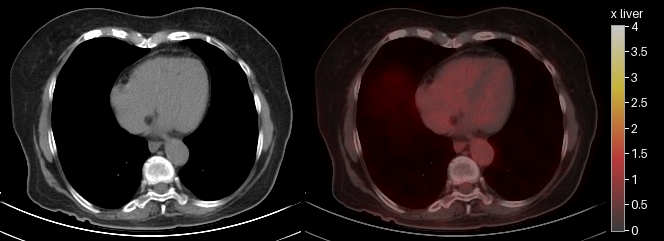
PET/CT with FDG, transverse slice; left: CT; right: fused PET/CT.
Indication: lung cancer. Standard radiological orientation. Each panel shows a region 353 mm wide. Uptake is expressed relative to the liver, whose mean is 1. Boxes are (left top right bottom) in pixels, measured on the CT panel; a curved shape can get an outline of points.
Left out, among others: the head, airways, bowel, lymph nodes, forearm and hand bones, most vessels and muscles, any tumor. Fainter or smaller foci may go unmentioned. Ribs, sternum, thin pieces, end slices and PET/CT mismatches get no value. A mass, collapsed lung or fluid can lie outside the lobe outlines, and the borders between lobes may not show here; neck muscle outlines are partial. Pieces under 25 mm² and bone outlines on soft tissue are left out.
Thoracic level.
Left lower lobe, (179 78 256 199), mean uptake 0.2 times the liver's. Right lower lobe (53 94 149 208): mean uptake 0.3 times the liver's. Right middle lobe (53 37 148 117): mean uptake 0.2 times the liver's. Left upper lobe outline 186,40 201,40 215,46 242,69 245,77 225,86 213,100 210,68 202,55 184,42: mean uptake 0.1 times the liver's. Myocardium at outline 190,57 200,60 208,71 209,96 198,122 188,130 179,130 176,127 187,122 200,104 204,90 201,67 194,62 185,63 178,70 158,112 153,101 174,66 182,59. Left atrium at (150 115 174 133). The right atrium is at (108 81 150 131), mean uptake 0.6 times the liver's. Left ventricle (159 63 203 126): mean uptake 0.5 times the liver's. Right ventricle, (129 56 181 104), mean uptake 0.6 times the liver's. Aorta, (165 139 189 165), mean uptake 0.7 times the liver's. Left deep back muscles: (167 202 198 214). Right deep back muscles at (130 202 158 217). The sternum is at (137 37 157 47). The vertebrae (parts of three levels) are at (145 157 172 173) and (145 168 173 184) and (137 190 186 207) and (161 205 164 212). The right ribs are at (76 31 95 43) and (49 80 54 99) and (49 130 56 155) and (71 189 99 212) and (122 200 137 211). The left ribs are at (207 37 225 50) and (239 61 249 76) and (254 94 260 112) and (256 133 261 158) and (175 178 178 184) and (194 201 219 206).